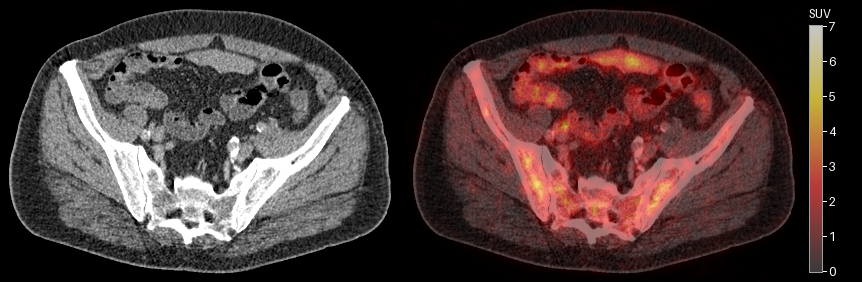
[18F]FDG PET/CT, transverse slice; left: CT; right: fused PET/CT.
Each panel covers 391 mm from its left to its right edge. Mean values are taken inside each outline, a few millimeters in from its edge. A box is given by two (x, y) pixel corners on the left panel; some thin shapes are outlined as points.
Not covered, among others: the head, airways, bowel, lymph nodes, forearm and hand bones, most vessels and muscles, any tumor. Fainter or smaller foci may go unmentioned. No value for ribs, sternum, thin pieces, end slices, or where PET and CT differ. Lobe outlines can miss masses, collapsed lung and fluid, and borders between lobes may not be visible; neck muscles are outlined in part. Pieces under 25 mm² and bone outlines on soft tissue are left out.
The slice passes through the pelvis.
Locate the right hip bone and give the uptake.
Outline (72, 59) (97, 123) (112, 138) (136, 148) (137, 169) (145, 198) (142, 220) (130, 213) (104, 148) (87, 131) (78, 115) (69, 84) (60, 71) (61, 64); SUVmean 2.5.
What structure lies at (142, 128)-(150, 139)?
Right iliac artery.
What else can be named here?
Right iliopsoas: (88, 91)-(145, 141); SUVmean 1.1
Left deep back muscles: (200, 237)-(211, 246)
Left gluteus maximus: outline (337, 197) (347, 197) (351, 210) (333, 226) (295, 238) (280, 239) (248, 252) (237, 253) (232, 249) (237, 240) (271, 220) (310, 210); SUVmean 0.6
Left gluteus minimus: outline (345, 116) (355, 120) (356, 127) (342, 140) (333, 156) (310, 175) (292, 178) (323, 149) (332, 130); SUVmean 0.7
Right iliac vein: (152, 128)-(164, 141)
Left iliopsoas: outline (329, 102) (335, 110) (298, 149) (279, 158) (269, 158) (257, 149) (254, 137) (263, 123) (273, 120) (283, 130) (298, 130); SUVmean 0.8
Left iliac vein: (237, 142)-(253, 158)
Right gluteus maximus: (45, 173)-(141, 246); SUVmean 0.5
Right deep back muscles: (157, 227)-(181, 242); SUVmean 0.9
Right gluteus minimus: outline (62, 82) (67, 86) (77, 118) (101, 148) (104, 159) (92, 155) (69, 129) (58, 90); SUVmean 1.1
Left hip bone: outline (344, 96) (349, 101) (348, 111) (341, 116) (318, 154) (289, 175) (258, 207) (249, 223) (242, 230) (236, 230) (238, 208) (244, 190) (256, 174) (256, 161) (283, 158) (298, 150) (338, 108); SUVmean 2.2
Right gluteus medius: outline (49, 91) (53, 91) (59, 100) (65, 127) (73, 141) (114, 177) (116, 189) (111, 192) (97, 189) (81, 176) (46, 158) (42, 147) (42, 114) (43, 99); SUVmean 0.8
Left iliac artery: (257, 122)-(262, 130)
Left gluteus medius: outline (357, 126) (364, 134) (364, 150) (358, 175) (350, 186) (304, 204) (272, 209) (275, 200) (335, 159) (343, 140); SUVmean 0.7
Sacrum: (138, 153)-(255, 243); SUVmean 2.4